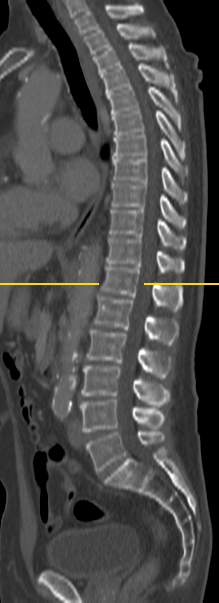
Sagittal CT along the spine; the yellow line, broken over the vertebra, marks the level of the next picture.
Level: T12.
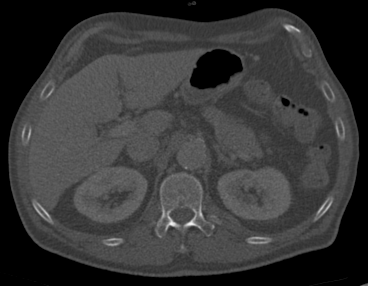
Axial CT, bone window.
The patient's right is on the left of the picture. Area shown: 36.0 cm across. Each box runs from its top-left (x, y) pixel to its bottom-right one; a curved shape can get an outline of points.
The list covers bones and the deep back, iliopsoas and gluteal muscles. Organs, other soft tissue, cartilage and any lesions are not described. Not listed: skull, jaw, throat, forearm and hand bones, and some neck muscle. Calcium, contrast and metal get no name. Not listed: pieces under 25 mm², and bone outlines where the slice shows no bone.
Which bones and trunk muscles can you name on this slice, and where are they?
T12 at (156, 173) to (214, 236). Left rib 8: (322, 82) to (334, 101). The left rib 9 is at (336, 119) to (344, 139). Left rib 10: (313, 197) to (332, 221). Left rib 11 at (245, 237) to (271, 243). Right rib 8 at (39, 82) to (54, 99). Right rib 9: (22, 127) to (30, 144). The right rib 10 is at (33, 201) to (54, 224). The right rib 11 is at (104, 237) to (123, 244). Left paraspinal muscles at (188, 230) to (252, 260). Right paraspinal muscles at (110, 233) to (178, 261).